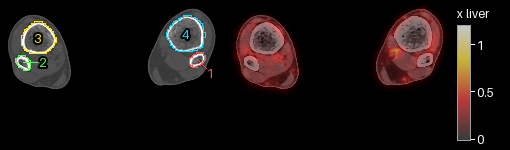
[18F]FDG PET/CT, axial slice (bone window); left: CT; right: fused PET/CT.
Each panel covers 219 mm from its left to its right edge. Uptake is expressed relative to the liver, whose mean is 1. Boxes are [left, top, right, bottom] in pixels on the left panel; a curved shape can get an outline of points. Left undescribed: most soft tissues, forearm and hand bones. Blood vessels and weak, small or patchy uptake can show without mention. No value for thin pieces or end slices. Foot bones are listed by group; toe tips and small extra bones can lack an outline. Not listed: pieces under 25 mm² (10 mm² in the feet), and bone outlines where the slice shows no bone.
The slice passes through the lower legs.
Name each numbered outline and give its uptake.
1: left fibula
2: right fibula
3: right tibia, mean uptake 0.1 times the liver's
4: left tibia, mean uptake 0.1 times the liver's